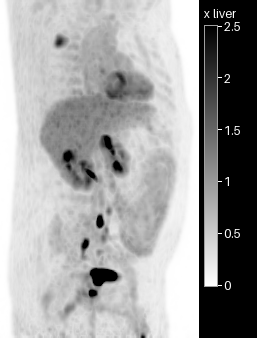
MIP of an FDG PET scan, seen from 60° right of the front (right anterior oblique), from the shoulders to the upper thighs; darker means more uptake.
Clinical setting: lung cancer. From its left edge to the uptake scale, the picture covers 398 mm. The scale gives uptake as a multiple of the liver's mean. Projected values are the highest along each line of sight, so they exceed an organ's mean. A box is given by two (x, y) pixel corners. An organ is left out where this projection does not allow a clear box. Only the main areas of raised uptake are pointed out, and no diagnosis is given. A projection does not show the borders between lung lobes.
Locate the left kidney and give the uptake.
At (90, 119)-(132, 178); peak above 2.5 times the liver's mean, the top of the scale.
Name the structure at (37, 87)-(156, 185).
Liver, projected value about 1.1 x the liver's mean.
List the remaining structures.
Urinary bladder: (85, 264)-(120, 285); peak above 2.5 times the liver's mean, the top of the scale
Right kidney: (53, 139)-(100, 193); peak above 2.5 times the liver's mean, the top of the scale
Heart: (80, 57)-(155, 98); peak uptake 2.2 times the liver's mean
There is a focus of increased uptake in the chest, right of the midline (peak uptake 2.2 times the liver's mean), at (54, 37)-(65, 48).
Further areas of uptake project over the abdomen or pelvis at (95, 214)-(104, 228), (80, 239)-(89, 250) and (88, 289)-(97, 298); brightest of these: peak above 2.5 times the liver's mean, the top of the scale.